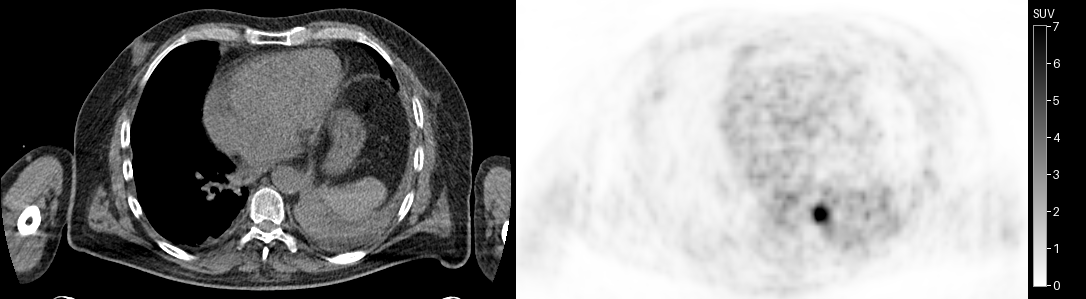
18F-FDG PET/CT, axial view; CT on the left, PET in inverted gray scale on the right.
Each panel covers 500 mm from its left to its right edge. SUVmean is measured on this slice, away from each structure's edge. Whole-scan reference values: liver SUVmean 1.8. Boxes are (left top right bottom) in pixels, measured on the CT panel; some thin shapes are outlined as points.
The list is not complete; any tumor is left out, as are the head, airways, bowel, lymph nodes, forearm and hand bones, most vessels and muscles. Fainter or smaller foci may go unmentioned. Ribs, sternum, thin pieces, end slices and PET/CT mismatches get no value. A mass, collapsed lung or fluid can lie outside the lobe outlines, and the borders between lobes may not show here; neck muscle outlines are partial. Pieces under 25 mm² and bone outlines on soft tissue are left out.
Lower chest and upper abdomen.
| Structure | Location | Uptake |
|---|---|---|
| right lower lobe | (132 141 240 247) | SUVmean 0.4, well below the liver |
| right middle lobe | (131 42 217 153) | SUVmean 0.3, well below the liver |
| left upper lobe | (365 45 394 79) | - |
| spleen | (320 176 385 221) | SUVmean 1.9, similar to the liver |
| stomach | (326 113 364 172) | SUVmean 1.1, below the liver |
| myocardium | outline 321,51 328,51 339,59 344,68 344,80 327,121 319,130 312,130 334,83 335,68 330,61 321,61 315,66 290,101 274,113 271,108 292,76 | SUVmean 1.0, below the liver |
| left atrium | (244 121 299 169) | SUVmean 1.5, below the liver |
| right atrium | (203 87 263 153) | SUVmean 1.5, below the liver |
| left ventricle | (274 61 334 133) | SUVmean 1.4, below the liver |
| right ventricle | (234 50 320 110) | SUVmean 1.2, below the liver |
| aorta | (272 166 303 193) | SUVmean 1.5, below the liver |
| left deep back muscles | (269 244 316 270) | SUVmean 0.9 |
| right deep back muscles | (209 242 259 269) | SUVmean 0.7 |
| right humerus | (17 206 40 235) | SUVmean 0.7 |
| sternum | (251 31 292 44) | - |
| vertebrae (parts of two levels) | (250 189 283 225) and outline 252,227 262,233 280,229 294,238 297,249 292,251 280,239 264,242 257,237 247,240 238,248 242,236 and (264 247 268 258) | SUVmean 2.2 |
| right ribs | (141 36 183 84) and (121 122 128 147) and (123 161 131 180) and (129 198 140 218) and (160 242 193 260) | - |
| left ribs | (360 36 391 64) and (414 99 422 127) and (414 148 422 170) and (398 193 411 221) and (326 253 364 263) | - |
Focal uptake in the chest, left of the midline, at (293 202 316 234): peak above SUV 7, the top of the scale.